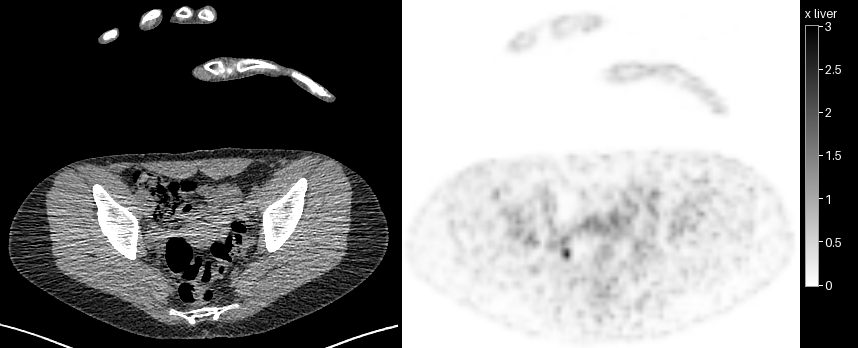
[18F]FDG PET/CT, transverse slice; left: CT; right: PET, darker meaning more uptake.
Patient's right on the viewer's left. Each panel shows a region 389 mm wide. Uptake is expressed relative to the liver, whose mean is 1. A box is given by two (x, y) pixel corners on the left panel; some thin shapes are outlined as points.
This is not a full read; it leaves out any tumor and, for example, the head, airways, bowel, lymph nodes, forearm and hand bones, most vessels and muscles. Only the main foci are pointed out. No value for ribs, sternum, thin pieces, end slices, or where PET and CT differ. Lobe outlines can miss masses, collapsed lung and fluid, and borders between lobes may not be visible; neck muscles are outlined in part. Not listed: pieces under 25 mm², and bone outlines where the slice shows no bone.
Pelvis.
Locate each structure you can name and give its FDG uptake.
Outlined structures:
Left external iliac artery: (250, 185)-(258, 195)
Left external iliac vein: (244, 194)-(255, 212)
Right external iliac vein: (142, 202)-(149, 216)
Left gluteus maximus: outline (338, 234) (343, 234) (344, 244) (337, 263) (293, 287) (260, 312) (247, 313) (242, 309) (250, 294) (268, 276) (324, 247); mean uptake 0.2 times the liver's
Right gluteus maximus: outline (58, 251) (87, 257) (140, 280) (160, 300) (169, 318) (156, 318) (127, 299) (71, 276) (59, 266); mean uptake 0.2 times the liver's
Left gluteus medius: (292, 168)-(348, 256); mean uptake 0.2 times the liver's
Right gluteus medius: (48, 183)-(92, 255); mean uptake 0.2 times the liver's
Left gluteus minimus: (295, 177)-(320, 241); mean uptake 0.3 times the liver's
Right gluteus minimus: outline (78, 182) (86, 187) (92, 215) (110, 249) (91, 238) (79, 219) (73, 199); mean uptake 0.3 times the liver's
Left iliopsoas: (256, 162)-(306, 206); mean uptake 0.2 times the liver's
Right iliopsoas: (89, 171)-(143, 215); mean uptake 0.3 times the liver's
Left ilium: (262, 177)-(306, 252); mean uptake 0.6 times the liver's
Right ilium: (93, 183)-(138, 259); mean uptake 0.7 times the liver's
Sacrum: outline (233, 304) (238, 306) (224, 310) (215, 319) (212, 313) (195, 316) (194, 323) (190, 323) (183, 316) (170, 313) (170, 310) (187, 313) (201, 308) (221, 308)